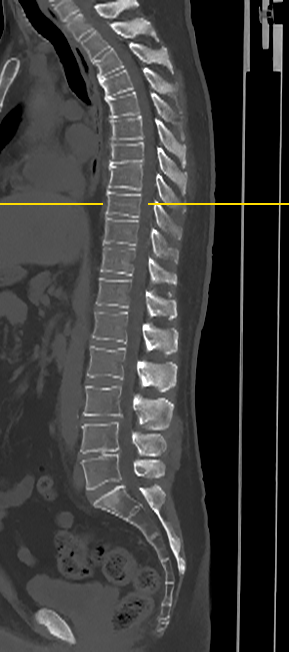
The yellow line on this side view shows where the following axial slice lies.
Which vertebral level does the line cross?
The line crosses the T9 vertebral body.
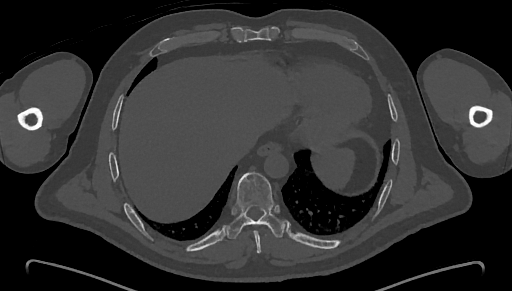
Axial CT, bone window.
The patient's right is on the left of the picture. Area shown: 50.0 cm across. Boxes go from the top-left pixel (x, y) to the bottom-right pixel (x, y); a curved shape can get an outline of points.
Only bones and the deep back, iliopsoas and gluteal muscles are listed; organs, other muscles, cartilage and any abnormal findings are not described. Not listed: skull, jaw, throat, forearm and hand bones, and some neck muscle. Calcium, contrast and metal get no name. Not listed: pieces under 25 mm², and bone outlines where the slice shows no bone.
Anatomy:
Part of T8: (255, 231) to (260, 253)
T9 vertebra: (226, 172) to (284, 237)
Left 5th rib: (349, 41) to (368, 59)
Left 6th rib: (388, 93) to (397, 120)
Left 7th rib: (392, 138) to (399, 163)
Left 8th rib: (372, 180) to (391, 219)
Left 9th rib: outline (280, 219) (287, 221) (294, 233) (321, 240) (340, 239) (340, 242) (333, 248) (305, 244) (289, 235) and (274, 206) to (278, 212)
Right 5th rib: (151, 38) to (167, 56)
Right 6th rib: (112, 93) to (123, 129)
Right 7th rib: (109, 152) to (117, 180)
Right 8th rib: (124, 203) to (153, 240)
Right 9th rib: outline (228, 221) (231, 221) (220, 240) (197, 250) (184, 250) (185, 247) (219, 230)
Sternum: (242, 28) to (274, 41)
Left humerus: (468, 105) to (493, 128)
Right humerus: (17, 106) to (43, 131)
Left deep back muscles: (261, 230) to (305, 259)
Right deep back muscles: (208, 232) to (253, 260)